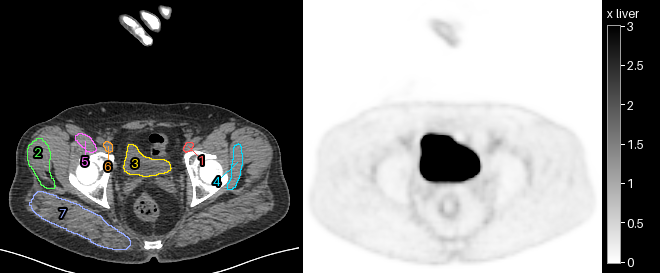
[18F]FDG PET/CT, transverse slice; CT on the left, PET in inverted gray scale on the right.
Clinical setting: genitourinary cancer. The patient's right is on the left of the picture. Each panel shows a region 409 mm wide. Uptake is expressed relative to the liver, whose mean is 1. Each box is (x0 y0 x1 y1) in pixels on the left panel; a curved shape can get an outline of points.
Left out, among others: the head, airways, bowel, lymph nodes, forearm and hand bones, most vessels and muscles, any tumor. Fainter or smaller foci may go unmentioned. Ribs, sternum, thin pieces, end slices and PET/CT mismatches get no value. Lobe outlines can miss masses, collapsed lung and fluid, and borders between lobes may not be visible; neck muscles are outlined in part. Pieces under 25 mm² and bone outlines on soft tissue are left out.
The slice passes through the pelvis.
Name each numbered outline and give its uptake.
1: left external iliac or femoral vein
2: right gluteus medius, mean uptake 0.2 times the liver's
3: urinary bladder, peak over 3 x liver, where the scale ends
4: left gluteus minimus, mean uptake 0.2 times the liver's
5: right iliopsoas, mean uptake 0.2 times the liver's
6: right external iliac or femoral vein
7: right gluteus maximus, mean uptake 0.2 times the liver's
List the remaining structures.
Left external iliac or femoral artery: (192 136 199 143)
Right external iliac or femoral artery: (96 136 103 143)
Left gluteus maximus: (176 189 267 245); mean uptake 0.2 times the liver's
Left gluteus medius: (236 145 267 194); mean uptake 0.3 times the liver's
Right gluteus minimus: (54 161 76 191); mean uptake 0.3 times the liver's
Left iliopsoas: (197 127 229 152); mean uptake 0.3 times the liver's
Left ilium and acetabulum: (184 151 227 207); mean uptake 0.2 times the liver's
Right ilium and acetabulum: (72 152 113 208); mean uptake 0.2 times the liver's
Coccyx or lowest sacrum: (145 240 161 248)
Left femur: (199 160 222 183); mean uptake 0.1 times the liver's
Right femur: (76 162 98 184); mean uptake 0.1 times the liver's
On PET there is increased uptake at (117 133 176 182), in or next to the urinary bladder (peak over 3 x liver, where the scale ends). The bladder's area of uptake on PET is larger than its outline on the CT.